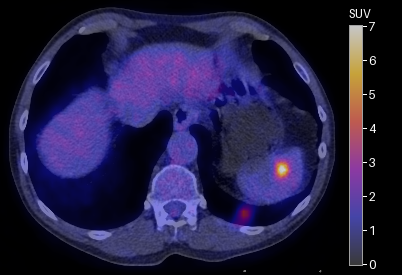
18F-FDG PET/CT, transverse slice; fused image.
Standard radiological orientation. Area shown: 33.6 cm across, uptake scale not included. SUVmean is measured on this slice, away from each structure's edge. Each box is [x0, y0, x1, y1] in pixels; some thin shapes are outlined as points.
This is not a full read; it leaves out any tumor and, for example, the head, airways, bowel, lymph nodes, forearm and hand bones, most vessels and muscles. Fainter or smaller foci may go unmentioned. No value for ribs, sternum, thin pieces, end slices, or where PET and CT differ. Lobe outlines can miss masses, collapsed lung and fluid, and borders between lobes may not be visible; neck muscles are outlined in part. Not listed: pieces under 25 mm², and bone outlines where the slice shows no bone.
Lower chest and upper abdomen.
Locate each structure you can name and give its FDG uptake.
| Structure | Location | Uptake |
|---|---|---|
| liver | [109, 42, 210, 108] and [37, 90, 108, 175] | SUVmean about 1.9 |
| left lower lobe | outline 192,125 199,125 207,135 208,172 214,186 229,198 246,206 267,209 288,206 307,194 284,217 265,225 245,225 214,214 206,200 205,185 198,168 198,142 191,132 and outline 282,69 294,70 307,85 319,121 310,109 303,108 293,97 266,81 272,72 and [212, 112, 217, 123] | SUVmean about 0.6, well below the liver |
| right lower lobe | [24, 112, 171, 229] | SUVmean about 0.3, well below the liver |
| right middle lobe | [29, 33, 105, 121] | SUVmean about 0.2, well below the liver |
| left upper lobe | [254, 41, 293, 71] | - |
| spleen | [237, 147, 304, 203] | SUVmean about 1.4 outside the focus, below the liver |
| stomach | [214, 75, 282, 169] and [212, 53, 220, 72] | SUVmean about 0.5, well below the liver |
| aorta | [166, 132, 197, 163] | SUVmean about 1.6, below the liver |
| inferior vena cava | [118, 104, 157, 126] | SUVmean about 1.4, below the liver |
| left deep back muscles | [181, 221, 245, 248] | SUVmean about 0.7 |
| right deep back muscles | [109, 221, 168, 252] | SUVmean about 0.7 |
| vertebrae (parts of two levels) | [148, 164, 200, 229] and [161, 221, 184, 231] | SUVmean about 1.6 |
| right ribs | [34, 61, 50, 83] and [20, 110, 27, 129] and [21, 152, 27, 171] and [37, 199, 56, 218] and [145, 201, 149, 208] and [88, 230, 110, 238] | - |
| left ribs | [294, 62, 308, 81] and [318, 105, 325, 120] and [318, 142, 325, 157] and [292, 195, 310, 214] and [200, 199, 205, 207] and [241, 227, 264, 234] | - |
There is a focus of increased uptake in the spleen (peak over SUV 7, where the scale ends), at [276, 162, 288, 176].